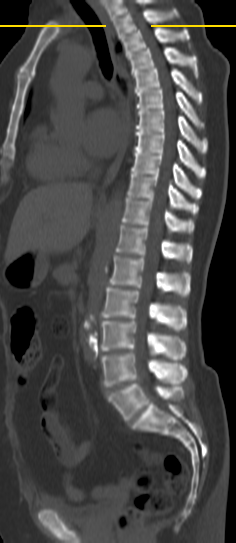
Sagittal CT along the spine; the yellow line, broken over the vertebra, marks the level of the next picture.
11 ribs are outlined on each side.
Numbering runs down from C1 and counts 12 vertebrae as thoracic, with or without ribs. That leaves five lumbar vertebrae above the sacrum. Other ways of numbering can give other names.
The slice is at T2.
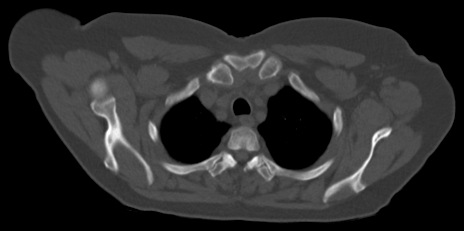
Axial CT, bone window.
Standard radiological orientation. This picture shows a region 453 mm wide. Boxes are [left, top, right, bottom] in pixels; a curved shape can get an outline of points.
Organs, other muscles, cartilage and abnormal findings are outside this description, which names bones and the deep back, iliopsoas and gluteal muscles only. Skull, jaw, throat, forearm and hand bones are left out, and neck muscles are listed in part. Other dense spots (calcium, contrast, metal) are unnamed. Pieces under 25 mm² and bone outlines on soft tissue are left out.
Structures:
- T2 vertebra: [228, 126, 258, 150]
- Part of T3: [209, 154, 236, 175] and [248, 156, 271, 179]
- Left 1st rib: [289, 73, 318, 102]
- Left 2nd rib: [334, 108, 341, 135]
- Left 3rd rib: outline 260,152 278,167 294,173 305,173 315,170 329,160 332,162 319,175 299,179 273,174 261,159
- Right 1st rib: outline 192,79 198,79 198,87 190,95 174,101 170,105 165,104 169,96 181,93
- Right 2nd rib: [149, 122, 156, 141]
- Right 3rd rib: outline 224,149 224,155 208,169 176,173 163,165 163,163 180,166 196,165
- Sternum: [222, 51, 266, 71]
- Left clavicle: [259, 56, 280, 78]
- Right clavicle: [206, 63, 233, 84]
- Right humerus: [91, 80, 107, 97]
- Left scapula: outline 384,127 390,128 390,133 374,147 361,176 364,187 357,192 342,190 325,201 327,189 351,175 363,163 369,154 373,134
- Right scapula: outline 105,95 114,98 124,138 148,165 151,172 149,183 142,165 127,150 120,148 116,152 117,172 105,165 104,136 108,125 91,107 94,98
- Left deep back muscles: [243, 173, 271, 195]
- Right deep back muscles: [205, 170, 236, 195]